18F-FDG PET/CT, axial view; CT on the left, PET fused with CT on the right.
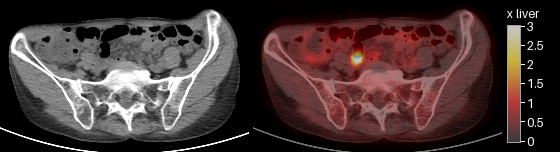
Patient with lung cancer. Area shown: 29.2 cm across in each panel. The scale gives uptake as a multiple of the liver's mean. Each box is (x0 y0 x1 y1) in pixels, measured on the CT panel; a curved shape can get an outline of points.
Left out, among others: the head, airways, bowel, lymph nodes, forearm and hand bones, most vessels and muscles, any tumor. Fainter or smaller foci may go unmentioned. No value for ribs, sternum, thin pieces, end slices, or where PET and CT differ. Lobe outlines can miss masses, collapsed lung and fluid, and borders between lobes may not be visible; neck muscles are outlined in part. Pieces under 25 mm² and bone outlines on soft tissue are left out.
The slice passes through the pelvis.
| Structure | Location | Uptake |
|---|---|---|
| right iliac artery | (96 57 100 61) | - |
| left iliac vein | (149 63 162 72) | - |
| right iliac vein | (93 62 103 72) | - |
| left deep back muscles | (134 116 158 133) | mean uptake 0.3 times the liver's |
| right deep back muscles | (96 114 124 133) | mean uptake 0.3 times the liver's |
| left gluteus maximus | (179 97 212 126) | mean uptake 0.3 times the liver's |
| right gluteus maximus | (44 107 76 127) | - |
| left gluteus medius | outline 226,34 233,41 233,52 227,69 203,97 185,106 187,96 199,75 219,55 | mean uptake 0.3 times the liver's |
| right gluteus medius | outline 14,57 43,75 63,95 69,109 53,106 33,93 15,66 | mean uptake 0.4 times the liver's |
| left iliacus | outline 206,38 209,40 209,45 203,58 189,72 178,74 177,71 185,67 191,57 204,45 | - |
| left psoas | (162 48 179 67) | mean uptake 0.3 times the liver's |
| right psoas | (78 52 96 69) | mean uptake 0.4 times the liver's |
| right iliacus | (50 66 80 78) | - |
| left ilium | outline 211,11 220,18 217,48 195,76 174,124 165,129 161,109 170,94 172,78 189,75 207,53 211,43 207,15 | mean uptake 0.5 times the liver's |
| right ilium | outline 19,33 24,36 29,50 50,71 61,78 77,81 79,94 92,108 93,121 90,128 85,128 75,119 74,111 62,89 50,76 12,52 12,41 | mean uptake 0.5 times the liver's |
| sacrum | (77 70 171 129) | mean uptake 0.6 times the liver's |
Further areas of uptake in the abdomen or pelvis: (99 52 108 63); peak over 3 x liver, where the scale ends.